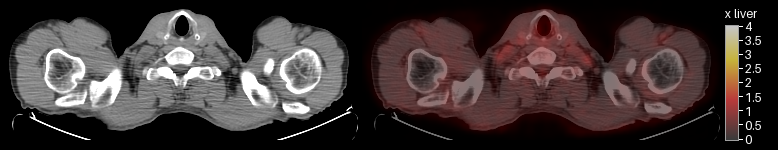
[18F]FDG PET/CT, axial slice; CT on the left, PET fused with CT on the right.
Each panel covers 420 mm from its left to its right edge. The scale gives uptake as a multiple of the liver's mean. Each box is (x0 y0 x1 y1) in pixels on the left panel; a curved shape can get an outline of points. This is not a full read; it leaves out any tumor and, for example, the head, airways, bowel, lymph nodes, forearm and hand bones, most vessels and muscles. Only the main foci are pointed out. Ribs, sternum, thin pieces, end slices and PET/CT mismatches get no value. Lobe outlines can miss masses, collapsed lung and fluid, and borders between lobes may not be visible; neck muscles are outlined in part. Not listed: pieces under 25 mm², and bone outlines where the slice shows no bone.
The slice passes through the lower neck.
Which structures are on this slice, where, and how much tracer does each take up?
[{"structure": "left deep back muscles (part)", "location": "(186 81 207 103)", "uptake": "mean uptake 0.3 times the liver's"}, {"structure": "right deep back muscles (part)", "location": "(150 80 173 101)", "uptake": "mean uptake 0.4 times the liver's"}, {"structure": "left clavicle", "location": "(243 72 271 105)", "uptake": "mean uptake 0.2 times the liver's"}, {"structure": "right clavicle", "location": "(89 70 120 103)", "uptake": "mean uptake 0.2 times the liver's"}, {"structure": "left humerus", "location": "(280 49 320 93)", "uptake": "mean uptake 0.1 times the liver's"}, {"structure": "right humerus", "location": "(45 48 84 93)", "uptake": "mean uptake 0.1 times the liver's"}, {"structure": "left scapula", "location": "(283 102 308 112) and (265 60 272 72)"}, {"structure": "right scapula", "location": "(56 88 85 105)", "uptake": "mean uptake 0.3 times the liver's"}, {"structure": "vertebrae (parts of two levels)", "location": "(165 48 193 64) and (147 67 172 80) and (187 67 212 79) and (161 73 196 86)", "uptake": "mean uptake 0.6 times the liver's"}]